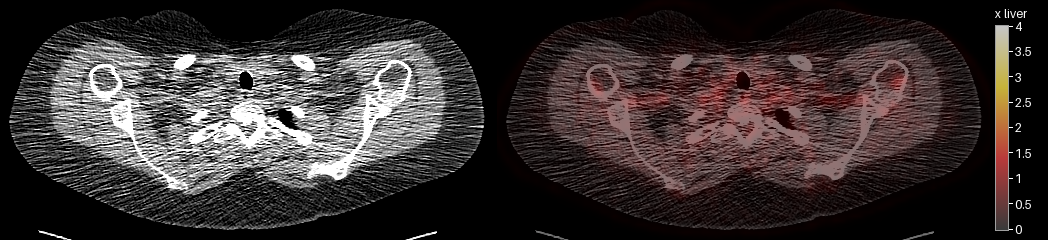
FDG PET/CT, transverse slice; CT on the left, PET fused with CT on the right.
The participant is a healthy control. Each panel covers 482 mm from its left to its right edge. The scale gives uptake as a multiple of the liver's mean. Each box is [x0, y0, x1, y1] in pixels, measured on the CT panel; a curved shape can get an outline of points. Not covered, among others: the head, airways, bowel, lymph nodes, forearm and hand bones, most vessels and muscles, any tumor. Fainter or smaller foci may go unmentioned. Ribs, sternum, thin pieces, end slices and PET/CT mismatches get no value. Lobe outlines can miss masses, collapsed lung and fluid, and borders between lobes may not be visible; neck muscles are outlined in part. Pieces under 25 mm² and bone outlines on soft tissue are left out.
Lower neck and top of the chest.
On this slice:
Left thyroid lobe: [245, 63, 262, 78]
Right thyroid lobe: [230, 64, 244, 75]
Left deep back muscles: [254, 141, 282, 169]; mean uptake 0.3 times the liver's
Right deep back muscles: [214, 139, 244, 168]; mean uptake 0.3 times the liver's
Left clavicle: [292, 55, 314, 70]
Right clavicle: [174, 55, 195, 69]
Left humerus: [372, 59, 411, 106]; mean uptake 0.4 times the liver's
Right humerus: [89, 64, 122, 102]; mean uptake 0.4 times the liver's
Left scapula: outline 368,93 391,107 389,113 375,121 344,176 336,179 316,172 312,167 314,163 334,162 360,140 360,114; mean uptake 0.4 times the liver's
Right scapula: outline 125,99 130,99 133,105 134,136 142,157 130,136 115,126 110,114 110,108 and [149, 163, 180, 187]; mean uptake 0.3 times the liver's
Vertebrae (parts of two levels): [231, 101, 262, 122] and [214, 122, 280, 148]; mean uptake 0.5 times the liver's
Right ribs: [190, 109, 207, 121] and [190, 121, 224, 143]
Left ribs: [290, 107, 304, 117] and outline 267,117 278,121 291,131 307,133 312,136 312,142 307,145 297,142 291,135 271,125